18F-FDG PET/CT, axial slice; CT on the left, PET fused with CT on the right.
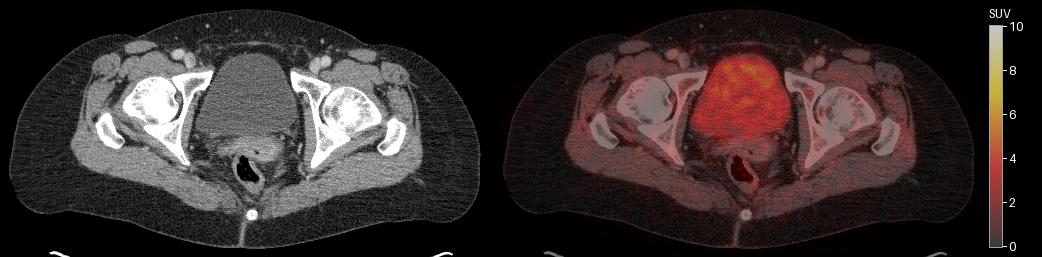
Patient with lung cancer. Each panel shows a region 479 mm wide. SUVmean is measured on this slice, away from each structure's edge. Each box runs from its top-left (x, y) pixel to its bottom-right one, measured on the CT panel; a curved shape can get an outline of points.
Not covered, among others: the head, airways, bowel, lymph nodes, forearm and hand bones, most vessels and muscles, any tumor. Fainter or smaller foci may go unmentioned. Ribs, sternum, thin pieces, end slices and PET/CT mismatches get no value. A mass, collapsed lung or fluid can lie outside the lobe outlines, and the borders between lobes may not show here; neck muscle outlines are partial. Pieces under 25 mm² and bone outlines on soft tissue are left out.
The slice passes through the pelvis.
Urinary bladder (197, 53) to (295, 135): peak SUV 5.0 in this picture. Left femoral artery at (322, 56) to (330, 66). Right femoral artery at (173, 49) to (183, 58). The left femoral vein is at (310, 58) to (321, 72). The right femoral vein is at (184, 53) to (195, 68). Left gluteus maximus, outline (410, 145) (415, 145) (418, 150) (418, 161) (401, 178) (339, 192) (289, 214) (271, 212) (270, 202) (277, 193) (298, 186) (317, 173) (362, 156) (396, 155), SUVmean 0.8. Right gluteus maximus outline (83, 138) (92, 139) (110, 150) (142, 150) (169, 162) (223, 192) (227, 198) (226, 206) (221, 209) (199, 208) (161, 186) (93, 168) (80, 158) (77, 151): SUVmean 0.9. Right gluteus medius: (85, 99) to (101, 128). Left iliopsoas, (330, 59) to (366, 83), SUVmean 1.1. The right iliopsoas is at (139, 52) to (173, 72), SUVmean 1.1. Left acetabulum, superior pubic ramus and ischium outline (293, 72) (330, 85) (329, 92) (319, 102) (319, 118) (349, 136) (346, 143) (333, 149) (313, 168) (310, 168) (316, 151) (313, 112) (304, 93) (294, 89) (291, 83): SUVmean 1.3. Right hip bone around the acetabulum, outline (204, 72) (212, 72) (209, 83) (190, 99) (179, 132) (179, 144) (186, 158) (182, 161) (143, 127) (166, 121) (177, 105) (180, 108) (184, 98) (176, 85) (170, 83) (173, 83) (173, 76), SUVmean 1.2. The coccyx or lowest sacrum is at (245, 210) to (256, 220). Left femur, (324, 87) to (404, 154), SUVmean 0.9. The right femur is at (123, 76) to (177, 124) and (96, 113) to (121, 147), SUVmean 0.7.
Increased uptake in or close to the urinary bladder lies at (228, 87) to (235, 98), (229, 64) to (248, 88) and (246, 63) to (279, 89); highest among them: peak SUV 5.0 in this picture.